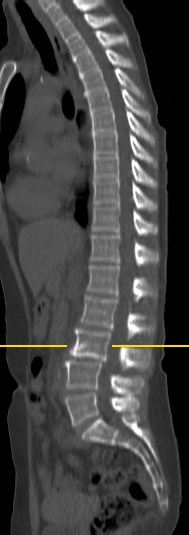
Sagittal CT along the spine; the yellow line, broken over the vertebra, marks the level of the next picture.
The line runs through the body of L3.
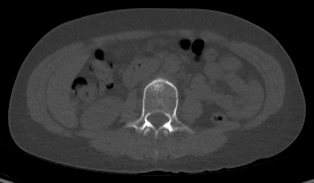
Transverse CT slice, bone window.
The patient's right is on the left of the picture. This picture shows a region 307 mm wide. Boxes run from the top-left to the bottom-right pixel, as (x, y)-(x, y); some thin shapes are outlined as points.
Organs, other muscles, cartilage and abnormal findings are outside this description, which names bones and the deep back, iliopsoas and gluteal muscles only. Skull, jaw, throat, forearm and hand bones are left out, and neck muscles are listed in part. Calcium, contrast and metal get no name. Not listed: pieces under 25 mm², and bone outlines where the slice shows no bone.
[{"structure": "L3 vertebra", "location": "(125, 79)-(192, 133)"}, {"structure": "left deep back muscles", "location": "(161, 134)-(219, 158)"}, {"structure": "right deep back muscles", "location": "(95, 132)-(153, 159)"}, {"structure": "left psoas", "location": "(181, 90)-(200, 121)"}, {"structure": "right psoas", "location": "(121, 92)-(136, 119)"}]